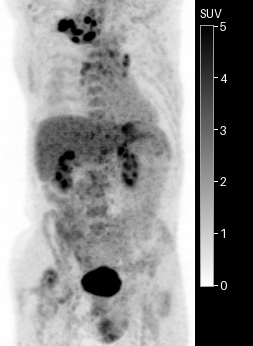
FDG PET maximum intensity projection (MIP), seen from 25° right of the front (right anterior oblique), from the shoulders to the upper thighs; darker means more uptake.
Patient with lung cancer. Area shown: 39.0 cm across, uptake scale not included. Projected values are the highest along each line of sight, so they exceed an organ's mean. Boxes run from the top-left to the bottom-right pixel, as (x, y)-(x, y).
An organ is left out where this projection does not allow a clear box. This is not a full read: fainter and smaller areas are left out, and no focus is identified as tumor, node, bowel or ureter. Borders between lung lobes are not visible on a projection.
The liver is at (31, 113)-(151, 187), projected value about SUV 3.1. Left kidney (111, 141)-(142, 195): peak above SUV 5, the top of the scale. Right kidney, (45, 147)-(79, 198), peak above SUV 5, the top of the scale. The urinary bladder is at (79, 266)-(124, 300), peak above SUV 5, the top of the scale.
Increased uptake in the chest, right of the midline covers (56, 18)-(84, 43) (peak above SUV 5, the top of the scale). There is a focus of increased uptake in the chest, right of the midline (peak above SUV 5, the top of the scale), at (81, 18)-(97, 43). A focus of increased uptake lies in the lower chest or upper abdomen, left of the midline, at (120, 123)-(134, 137); peak above SUV 5, the top of the scale. There is a focus of increased uptake in the chest, right of the midline (peak SUV 4.3 in this picture), at (83, 62)-(91, 70).